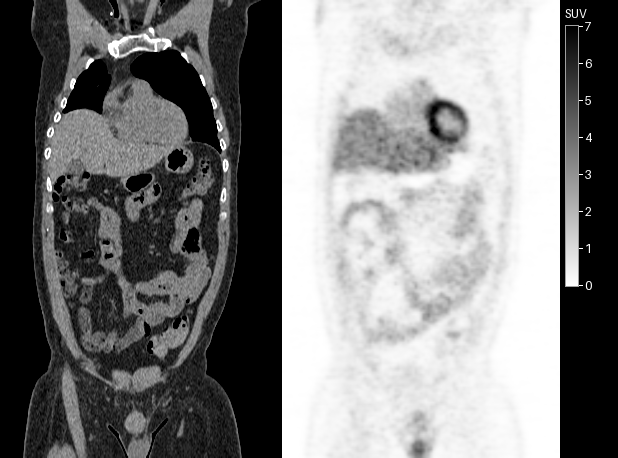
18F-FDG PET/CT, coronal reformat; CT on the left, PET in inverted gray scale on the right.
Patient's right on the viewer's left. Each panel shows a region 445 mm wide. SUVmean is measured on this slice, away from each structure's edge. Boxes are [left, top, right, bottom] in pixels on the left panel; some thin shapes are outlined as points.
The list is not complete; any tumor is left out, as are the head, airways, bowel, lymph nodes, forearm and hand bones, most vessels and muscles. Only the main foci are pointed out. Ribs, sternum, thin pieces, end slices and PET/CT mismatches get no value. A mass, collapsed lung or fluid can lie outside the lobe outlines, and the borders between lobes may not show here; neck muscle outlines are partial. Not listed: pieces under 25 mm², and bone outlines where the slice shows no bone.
The plane lies in the front part of the trunk.
[{"structure": "gallbladder", "location": "[66, 160, 84, 174]", "uptake": "SUVmean 2.2"}, {"structure": "liver", "location": "[48, 109, 171, 181]", "uptake": "SUVmean 3.1"}, {"structure": "right middle lobe", "location": "[64, 71, 108, 112]", "uptake": "SUVmean 0.4"}, {"structure": "left upper lobe", "location": "[131, 51, 220, 151]", "uptake": "SUVmean 0.3"}, {"structure": "right upper lobe", "location": "[87, 60, 110, 82]"}, {"structure": "stomach", "location": "[165, 146, 192, 172] and [120, 171, 154, 190]", "uptake": "SUVmean 0.4"}, {"structure": "myocardium", "location": "outline 159,98 173,101 185,113 187,134 179,144 170,145 153,142 144,127 144,109 146,105 153,99", "uptake": "SUVmean 5.5"}, {"structure": "right atrium", "location": "[108, 90, 116, 106]"}, {"structure": "left ventricle", "location": "[153, 103, 182, 140]", "uptake": "SUVmean 3.3"}, {"structure": "right ventricle", "location": "[113, 84, 155, 144]", "uptake": "SUVmean 2.3"}, {"structure": "pulmonary artery", "location": "[133, 79, 150, 89]"}, {"structure": "left clavicle", "location": "[149, 28, 153, 35]"}, {"structure": "sternum", "location": "[118, 34, 154, 55]"}, {"structure": "right ribs", "location": "[86, 58, 92, 68] and [70, 79, 75, 89] and [60, 98, 65, 108] and [54, 113, 59, 121] and [48, 128, 52, 136] and [45, 148, 49, 159] and [46, 178, 50, 190] and [46, 203, 52, 211]"}, {"structure": "left ribs", "location": "[162, 39, 169, 50] and [181, 53, 188, 61] and [200, 75, 204, 85] and [210, 98, 216, 108] and [216, 120, 221, 130] and [219, 139, 224, 149] and [223, 160, 227, 170] and [221, 188, 225, 200] and [222, 212, 225, 215]"}]